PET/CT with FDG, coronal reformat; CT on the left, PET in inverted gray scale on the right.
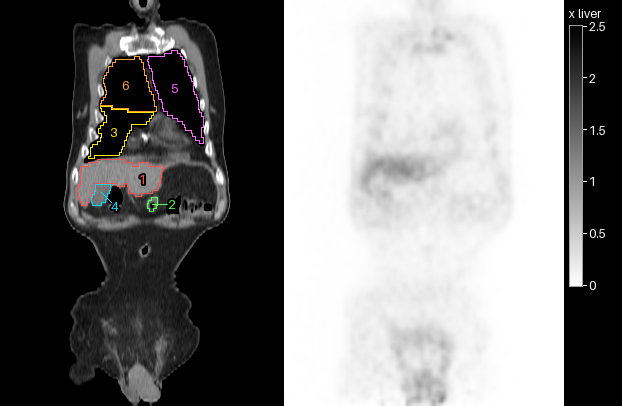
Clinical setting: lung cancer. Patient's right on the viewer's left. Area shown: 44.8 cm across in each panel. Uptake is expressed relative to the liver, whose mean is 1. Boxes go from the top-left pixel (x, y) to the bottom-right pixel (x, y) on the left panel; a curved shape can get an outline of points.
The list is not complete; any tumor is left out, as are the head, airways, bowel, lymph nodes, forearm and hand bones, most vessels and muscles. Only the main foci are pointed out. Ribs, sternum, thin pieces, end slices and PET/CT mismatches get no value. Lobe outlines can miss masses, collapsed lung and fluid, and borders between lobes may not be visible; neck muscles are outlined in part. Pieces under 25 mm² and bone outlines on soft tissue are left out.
The plane lies in the front part of the trunk.
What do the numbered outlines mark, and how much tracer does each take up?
1: liver, here 0.7 times the whole liver's mean
2: stomach with its contents
3: middle lobe of the right lung, about 0.2 x liver
4: gallbladder, about 0.6 x liver
5: upper lobe of the left lung, about 0.1 x liver
6: upper lobe of the right lung, about 0.1 x liver
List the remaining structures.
Left clavicle: (157, 28) to (162, 36)
Sternum: (125, 34) to (158, 55) and (141, 134) to (145, 143)
Right ribs: (106, 59) to (110, 65) and (98, 87) to (104, 96) and (95, 112) to (102, 121) and (89, 128) to (97, 140) and (82, 147) to (88, 155) and (73, 169) to (77, 180)
Left ribs: (181, 50) to (186, 58) and (194, 78) to (195, 86) and (200, 100) to (204, 108) and (204, 122) to (207, 133) and (206, 144) to (211, 155) and (216, 169) to (223, 183)